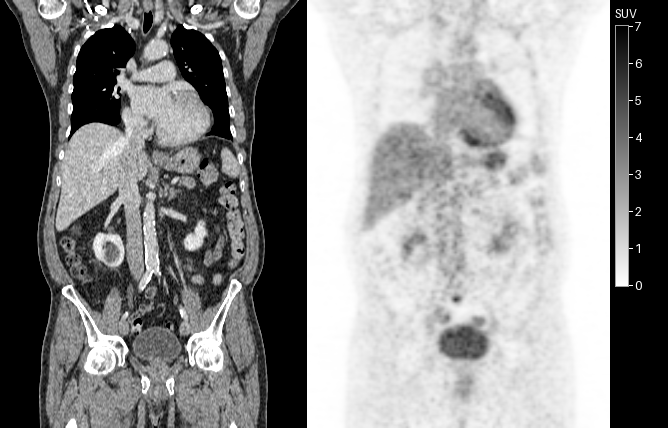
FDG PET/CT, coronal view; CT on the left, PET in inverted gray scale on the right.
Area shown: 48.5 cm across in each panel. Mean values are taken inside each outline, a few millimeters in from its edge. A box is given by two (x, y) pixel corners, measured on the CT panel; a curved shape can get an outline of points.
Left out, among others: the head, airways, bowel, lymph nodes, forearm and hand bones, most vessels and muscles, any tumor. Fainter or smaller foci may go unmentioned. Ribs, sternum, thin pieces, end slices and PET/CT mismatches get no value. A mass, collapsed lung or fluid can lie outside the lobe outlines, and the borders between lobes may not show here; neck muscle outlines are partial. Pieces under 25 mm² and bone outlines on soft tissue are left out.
The plane lies in the middle of the trunk.
On this slice:
Left adrenal gland: (164, 184)-(179, 200)
Urinary bladder: (133, 329)-(180, 359); peak SUV 5.6 in this picture
Left kidney: (183, 220)-(207, 251)
Right kidney: (92, 233)-(122, 266)
Liver: (56, 124)-(124, 230) and (136, 152)-(147, 179); SUVmean 2.8
Left lower lobe: (207, 105)-(231, 138); SUVmean 0.4, well below the liver
Right lower lobe: (68, 98)-(119, 138); SUVmean 0.5, well below the liver
Right middle lobe: (71, 83)-(119, 104); SUVmean 0.7, well below the liver
Left upper lobe: (171, 24)-(226, 110); SUVmean 0.6, well below the liver
Right upper lobe: (73, 26)-(133, 85); SUVmean 0.5, well below the liver
Pancreas: (180, 176)-(194, 189); SUVmean 2.0, below the liver
Spleen: (220, 146)-(238, 175); SUVmean 2.0, below the liver
Stomach: (158, 146)-(199, 172); SUVmean 3.3, above the liver
Left thyroid lobe: (154, 6)-(162, 23)
Myocardium: outline (180, 92) (191, 92) (198, 96) (208, 109) (210, 123) (203, 134) (190, 142) (173, 145) (164, 144) (157, 136) (156, 126) (168, 137) (183, 137) (196, 130) (200, 123) (201, 116) (197, 107) (188, 100) (178, 100) (176, 98); SUVmean 3.9, above the liver
Left atrium: (131, 86)-(173, 123); SUVmean 2.5, similar to the liver
Right atrium: (122, 109)-(146, 132); SUVmean 2.4, similar to the liver
Left ventricle: (158, 99)-(200, 136); SUVmean 3.0, similar to the liver
Aorta: (143, 191)-(158, 267) and (145, 41)-(166, 59); SUVmean 2.1, below the liver
Left iliac artery: (178, 306)-(186, 320)
Left common iliac artery: (153, 267)-(160, 275)
Right common iliac artery: (137, 267)-(152, 292); SUVmean 2.4, similar to the liver
Right iliac artery: (122, 312)-(128, 318)
Left external iliac vein: (180, 321)-(189, 335); SUVmean 1.8, below the liver
Right iliac vein: (119, 319)-(128, 335); SUVmean 1.9, below the liver
Right common iliac vein: (134, 274)-(138, 279)
Inferior vena cava: (119, 122)-(144, 273); SUVmean 2.3, below the liver
Portal and splenic vein: (171, 176)-(177, 183)
Pulmonary artery: (131, 60)-(174, 82); SUVmean 2.1, below the liver
Left gluteus medius: (236, 297)-(251, 350); SUVmean 0.7
Right gluteus medius: (52, 308)-(69, 356); SUVmean 0.7
Left gluteus minimus: (225, 300)-(238, 358); SUVmean 0.8
Right gluteus minimus: (67, 300)-(81, 348); SUVmean 0.8
Left iliopsoas: (181, 287)-(227, 331) and (216, 366)-(231, 401); SUVmean 0.8
Right iliopsoas: (81, 289)-(119, 335) and (81, 381)-(92, 401); SUVmean 0.8
Left ilium and acetabulum: outline (233, 278) (240, 283) (240, 288) (231, 298) (224, 313) (224, 320) (220, 330) (221, 341) (218, 344) (204, 344) (196, 353) (196, 356) (193, 355) (194, 363) (191, 365) (186, 348) (188, 340) (195, 332) (209, 328) (214, 315) (227, 297) (227, 291); SUVmean 0.9
Left pubic bone: (166, 377)-(173, 395)
Right ilium and acetabulum: outline (65, 285) (71, 285) (74, 289) (75, 296) (88, 312) (97, 329) (107, 336) (119, 336) (121, 338) (127, 349) (127, 356) (122, 365) (119, 365) (119, 359) (105, 348) (89, 346) (87, 329) (84, 326) (81, 313) (77, 306) (62, 294) (62, 287); SUVmean 0.9
Right pubic bone: (141, 375)-(149, 393)
Left clavicle: (191, 4)-(201, 14)
Right clavicle: (95, 6)-(105, 14)
Left femur: (195, 344)-(223, 373) and (229, 422)-(236, 427); SUVmean 0.6
Right femur: (84, 347)-(114, 374) and (65, 417)-(76, 427); SUVmean 0.6
Left humerus: (234, 0)-(259, 18); SUVmean 0.5
Right humerus: (38, 0)-(65, 18); SUVmean 0.5
Right ribs: (101, 24)-(112, 29) and (84, 32)-(93, 38) and (75, 45)-(79, 55) and (70, 66)-(74, 74) and (68, 84)-(72, 93) and (68, 103)-(71, 114) and (66, 128)-(69, 136) and (59, 150)-(62, 157) and (56, 176)-(59, 183)
Left ribs: (183, 24)-(194, 29) and (205, 34)-(212, 40) and (219, 51)-(224, 59) and (223, 69)-(226, 76) and (225, 88)-(229, 95) and (228, 107)-(233, 115) and (230, 126)-(234, 136) and (238, 154)-(242, 162) and (241, 180)-(243, 190)
There is also increased uptake at (147, 297)-(150, 301) (peak SUV 5.4 in this picture), outside the named organs.